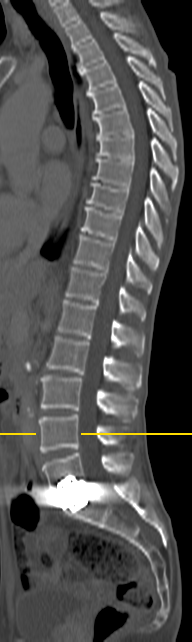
Sagittal CT along the spine; the yellow line, broken over the vertebra, marks the level of the next picture.
The line runs through the body of L4.
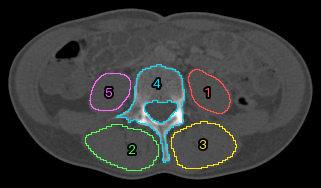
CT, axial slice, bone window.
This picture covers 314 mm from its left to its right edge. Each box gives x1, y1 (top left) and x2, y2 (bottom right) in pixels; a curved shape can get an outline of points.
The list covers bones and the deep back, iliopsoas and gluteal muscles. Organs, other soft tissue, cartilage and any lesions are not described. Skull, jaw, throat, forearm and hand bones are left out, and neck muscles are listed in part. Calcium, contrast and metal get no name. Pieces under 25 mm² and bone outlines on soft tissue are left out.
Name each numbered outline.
1: left psoas
2: right deep back muscles
3: left deep back muscles
4: L4 vertebra
5: right psoas